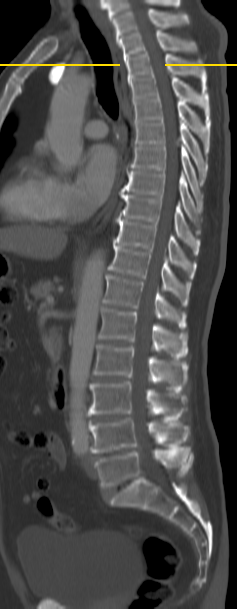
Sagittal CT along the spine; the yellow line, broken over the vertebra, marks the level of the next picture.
The line runs through the body of T3.
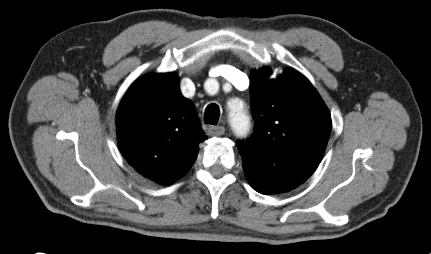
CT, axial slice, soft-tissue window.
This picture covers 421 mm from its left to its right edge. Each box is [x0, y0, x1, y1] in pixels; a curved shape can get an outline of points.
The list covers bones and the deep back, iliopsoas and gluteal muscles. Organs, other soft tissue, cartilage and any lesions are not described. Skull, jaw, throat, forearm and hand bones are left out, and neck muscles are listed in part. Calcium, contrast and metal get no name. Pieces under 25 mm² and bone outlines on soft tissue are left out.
Labeled structures:
- T3 vertebra: [203, 137, 233, 168] and outline 200,171 207,172 216,180 225,175 235,177 219,194 215,217 211,214 213,197 210,189 197,177
- Left 1st rib: [255, 50, 270, 63] and [271, 68, 277, 76]
- Left 2nd rib: [277, 50, 313, 83]
- Left 3rd rib: [331, 109, 341, 134]
- Left 4th rib: outline 330,151 329,162 321,176 309,190 295,199 276,205 264,203 251,198 245,187 247,185 262,195 279,199 295,197 310,186 314,172
- Right 1st rib: [157, 57, 175, 71]
- Right 2nd rib: [116, 64, 147, 103]
- Right 3rd rib: [108, 141, 122, 166]
- Right 4th rib: [151, 186, 173, 194]
- Sternum: [173, 31, 255, 65]
- Left scapula: outline 357,149 370,149 371,153 355,161 353,178 337,188 324,203 330,214 346,216 345,222 326,221 315,211 294,211 281,219 287,211 316,205 345,181 352,173 353,153
- Right scapula: outline 60,131 77,134 79,158 102,184 120,187 144,206 140,208 121,191 111,187 94,193 86,205 73,202 72,197 85,195 94,186 94,180 77,161 73,142 57,137
- Left deep back muscles: [222, 187, 250, 214]
- Right deep back muscles: [177, 184, 209, 213]